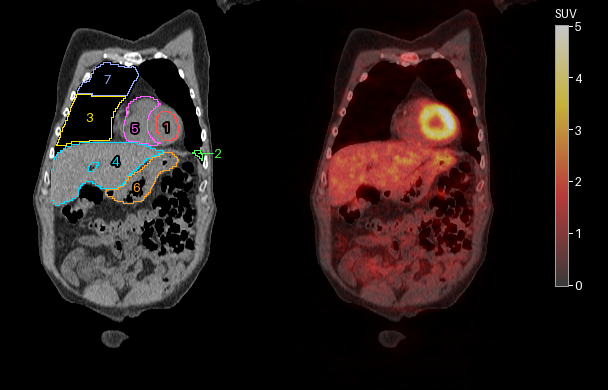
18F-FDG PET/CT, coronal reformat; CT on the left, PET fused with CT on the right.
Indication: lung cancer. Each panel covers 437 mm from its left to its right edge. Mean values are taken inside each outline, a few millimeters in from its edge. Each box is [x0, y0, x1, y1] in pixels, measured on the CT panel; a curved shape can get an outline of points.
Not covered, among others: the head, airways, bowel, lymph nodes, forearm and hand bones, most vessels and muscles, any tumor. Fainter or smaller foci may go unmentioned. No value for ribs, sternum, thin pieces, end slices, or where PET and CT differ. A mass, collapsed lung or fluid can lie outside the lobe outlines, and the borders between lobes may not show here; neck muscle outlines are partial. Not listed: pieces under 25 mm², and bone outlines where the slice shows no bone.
The plane lies in the front part of the trunk.
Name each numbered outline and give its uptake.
1: left ventricle, SUVmean 3.7
2: left lower lobe
3: right middle lobe, SUVmean 0.3
4: liver, SUVmean 1.9
5: right ventricle, SUVmean 1.6
6: stomach, SUVmean 1.6
7: right upper lobe, SUVmean 0.3
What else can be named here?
Right lower lobe: [55, 146, 62, 151]
Left upper lobe: outline 150,60 168,60 176,67 178,76 186,84 200,129 201,143 198,149 193,151 187,149 183,118 171,104 156,93 156,88 140,74 140,66; SUVmean 0.3
Myocardium: outline 159,105 167,105 178,112 183,122 183,132 179,140 172,143 161,143 151,136 148,130 149,116; SUVmean 3.1
Right atrium: [114, 111, 123, 130]
Sternum: [122, 52, 141, 65]
Right ribs: [82, 73, 89, 81] and [70, 92, 74, 100] and [64, 109, 67, 115] and [55, 127, 59, 136] and [49, 146, 53, 156] and [44, 172, 47, 181]
Left ribs: [156, 52, 166, 57] and [179, 69, 183, 78] and [189, 90, 193, 96] and [196, 107, 199, 115] and [201, 131, 205, 140] and [203, 156, 207, 166] and [200, 180, 205, 188]